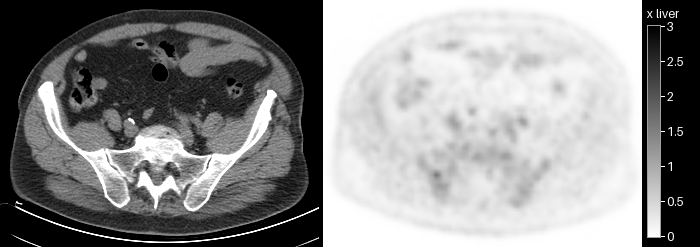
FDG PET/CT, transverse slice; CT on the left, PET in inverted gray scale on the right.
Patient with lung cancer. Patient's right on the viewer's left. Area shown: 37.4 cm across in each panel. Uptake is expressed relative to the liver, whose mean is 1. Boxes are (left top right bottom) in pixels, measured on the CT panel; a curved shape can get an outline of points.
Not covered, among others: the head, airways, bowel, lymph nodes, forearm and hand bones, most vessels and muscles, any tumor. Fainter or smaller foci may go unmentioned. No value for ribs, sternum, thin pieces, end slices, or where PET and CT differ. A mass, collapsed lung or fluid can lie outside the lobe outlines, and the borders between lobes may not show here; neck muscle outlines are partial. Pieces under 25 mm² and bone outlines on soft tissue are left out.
Pelvic level.
Structures:
- Left iliac artery: (180 115 200 126)
- Right iliac artery: (124 119 132 126)
- Left iliac vein: (177 124 194 144)
- Right iliac vein: (125 125 136 137)
- Left paraspinal muscles: (160 196 182 215); about 0.3 x liver
- Right paraspinal muscles: (129 192 150 213); about 0.4 x liver
- Left gluteus maximus: (204 182 271 215); about 0.3 x liver
- Right gluteus maximus: (45 177 105 211); about 0.3 x liver
- Left gluteus medius: outline 281,114 287,118 291,143 284,169 277,174 244,178 219,186 228,171 267,145; about 0.3 x liver
- Right gluteus medius: outline 27,116 35,117 53,141 89,166 97,177 97,183 89,185 41,166 35,160 26,138 24,122; about 0.4 x liver
- Left gluteus minimus: outline 273,108 277,109 277,113 267,140 257,151 246,155 246,152 260,138 269,124
- Right gluteus minimus: (36 103 59 140)
- Left iliopsoas muscle: (199 94 263 152); about 0.4 x liver
- Right iliopsoas muscle: (62 111 121 149); about 0.4 x liver
- Left iliac bone: outline 270,90 275,93 275,97 269,108 270,118 260,137 220,176 207,200 197,209 189,210 184,201 190,187 208,168 213,154 226,155 243,144 251,133; about 0.7 x liver
- Right iliac bone: outline 46,82 52,84 60,124 66,134 90,151 105,150 108,164 126,186 128,200 122,206 116,206 105,196 102,183 90,162 59,137 49,124 39,96 39,88; about 0.8 x liver
- Sacrum: (106 136 209 207); about 0.8 x liver